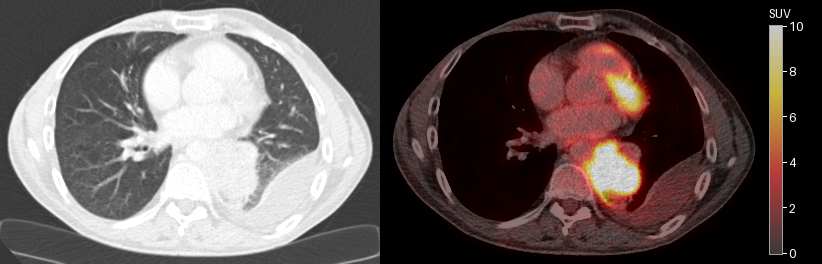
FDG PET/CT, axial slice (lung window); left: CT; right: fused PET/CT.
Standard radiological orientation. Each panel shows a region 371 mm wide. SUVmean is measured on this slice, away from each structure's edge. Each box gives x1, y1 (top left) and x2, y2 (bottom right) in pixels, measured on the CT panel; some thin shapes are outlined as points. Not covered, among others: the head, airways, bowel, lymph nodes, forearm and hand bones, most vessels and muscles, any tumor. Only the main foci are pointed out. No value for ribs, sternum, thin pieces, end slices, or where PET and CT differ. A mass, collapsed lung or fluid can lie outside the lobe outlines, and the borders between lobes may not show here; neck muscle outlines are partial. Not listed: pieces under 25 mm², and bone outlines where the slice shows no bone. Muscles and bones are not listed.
Thoracic level.
Lower lobe of the left lung: x1=242 y1=183 x2=263 y2=210. Lower lobe of the right lung, x1=54 y1=131 x2=172 y2=219 and x1=142 y1=120 x2=156 y2=133, mean SUV 0.4. Middle lobe of the right lung x1=54 y1=31 x2=185 y2=136: mean SUV 0.3. Upper lobe of the left lung, x1=225 y1=33 x2=319 y2=189, mean SUV 0.5. Heart muscle x1=226 y1=80 x2=252 y2=105: peak above the display maximum of SUV 10. The left atrium is at x1=165 y1=103 x2=236 y2=136, mean SUV 2.0. The right atrium is at x1=143 y1=56 x2=179 y2=108, mean SUV 1.7. The right ventricle is at x1=185 y1=43 x2=245 y2=79, mean SUV 2.9. The aorta is at x1=182 y1=68 x2=221 y2=102 and x1=186 y1=140 x2=207 y2=161, mean SUV 1.9.
An area of increased uptake lies in the chest, left of the midline, next to the spine and the upper lobe of the left lung, covering x1=196 y1=137 x2=259 y2=209; peak above the display maximum of SUV 10.